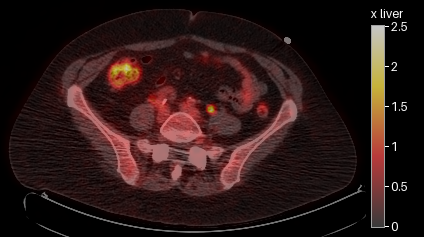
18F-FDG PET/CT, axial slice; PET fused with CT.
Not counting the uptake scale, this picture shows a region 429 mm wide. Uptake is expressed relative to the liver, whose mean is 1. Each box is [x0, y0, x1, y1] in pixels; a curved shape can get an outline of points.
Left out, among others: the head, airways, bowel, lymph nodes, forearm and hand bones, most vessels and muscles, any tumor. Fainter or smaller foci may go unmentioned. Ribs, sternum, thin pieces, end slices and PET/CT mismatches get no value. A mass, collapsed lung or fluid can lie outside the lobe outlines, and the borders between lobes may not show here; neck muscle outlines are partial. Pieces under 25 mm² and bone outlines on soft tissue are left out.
Lower abdomen, at the iliac crests.
| Structure | Location | Uptake |
|---|---|---|
| left common iliac artery | [187, 97, 195, 105] | - |
| right iliac artery | [155, 92, 166, 106] | - |
| left iliac vein | [179, 102, 199, 118] | - |
| right iliac vein | [157, 106, 168, 120] | - |
| left deep back muscles | [181, 172, 217, 195] | mean uptake 0.2 times the liver's |
| right deep back muscles | [140, 164, 170, 190] | mean uptake 0.3 times the liver's |
| right gluteus maximus | [105, 167, 113, 173] | - |
| left gluteus medius | outline 284,126 288,126 289,132 282,143 254,168 245,172 244,166 249,157 | mean uptake 0.2 times the liver's |
| right gluteus medius | outline 73,111 89,121 105,138 114,153 113,164 105,159 76,126 71,117 | mean uptake 0.2 times the liver's |
| left psoas | [208, 111, 238, 134] | mean uptake 0.2 times the liver's |
| right psoas | [130, 104, 153, 129] | mean uptake 0.3 times the liver's |
| left ilium | outline 287,100 295,105 295,118 259,144 244,161 239,171 239,179 229,188 224,188 221,174 233,152 264,133 275,121 | mean uptake 0.5 times the liver's |
| right ilium | outline 72,86 80,88 87,107 104,126 128,141 129,153 138,172 134,184 127,183 117,170 116,153 104,134 85,115 68,105 68,90 | mean uptake 0.6 times the liver's |
| sacrum | [135, 140, 167, 157] and [190, 147, 223, 161] and [175, 166, 180, 173] | - |
| vertebra | [160, 113, 201, 141] and [157, 155, 165, 160] and [190, 157, 200, 166] | mean uptake 0.7 times the liver's |